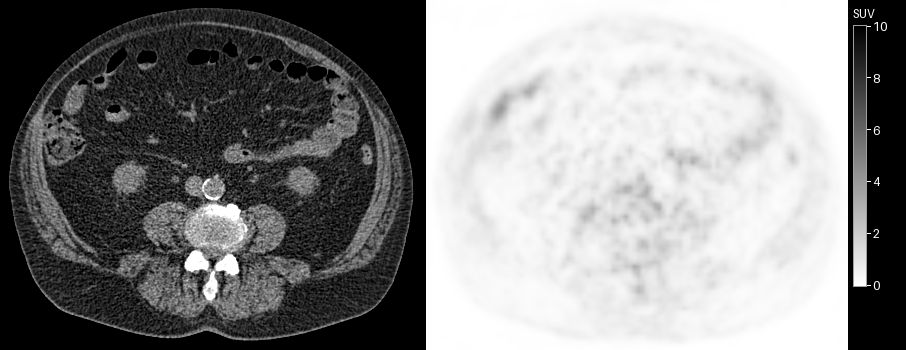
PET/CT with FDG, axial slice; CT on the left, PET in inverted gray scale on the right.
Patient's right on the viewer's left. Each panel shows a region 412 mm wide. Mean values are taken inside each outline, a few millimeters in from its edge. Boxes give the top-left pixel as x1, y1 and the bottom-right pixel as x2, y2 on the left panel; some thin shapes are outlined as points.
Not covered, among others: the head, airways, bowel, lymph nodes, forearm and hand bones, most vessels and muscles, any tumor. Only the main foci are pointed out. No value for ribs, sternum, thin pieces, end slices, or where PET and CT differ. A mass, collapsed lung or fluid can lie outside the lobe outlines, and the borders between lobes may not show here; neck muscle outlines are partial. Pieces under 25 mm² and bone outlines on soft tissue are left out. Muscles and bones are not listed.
The slice passes through the abdomen.
The left kidney is at x1=288 y1=167 x2=316 y2=194. Right kidney at x1=112 y1=164 x2=144 y2=192. The aorta is at x1=202 y1=176 x2=224 y2=199, SUVmean 2.1. The inferior vena cava is at x1=185 y1=175 x2=202 y2=195, SUVmean 1.8.